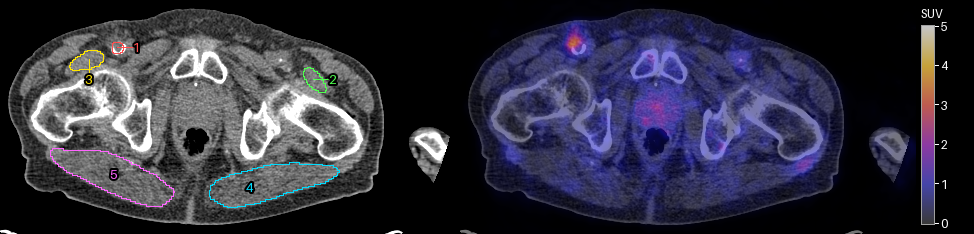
[18F]FDG PET/CT, axial slice; left: CT; right: fused PET/CT.
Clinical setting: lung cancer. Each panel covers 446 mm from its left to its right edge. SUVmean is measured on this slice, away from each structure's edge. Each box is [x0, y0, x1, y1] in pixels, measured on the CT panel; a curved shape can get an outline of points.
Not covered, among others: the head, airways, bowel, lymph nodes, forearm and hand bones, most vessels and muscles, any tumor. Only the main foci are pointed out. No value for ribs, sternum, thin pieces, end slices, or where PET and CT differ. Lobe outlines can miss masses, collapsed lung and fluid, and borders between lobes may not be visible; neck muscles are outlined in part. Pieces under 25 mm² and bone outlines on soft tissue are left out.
The slice passes through the pelvis.
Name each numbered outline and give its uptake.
1: right femoral artery
2: left iliopsoas, SUVmean 0.5
3: right iliopsoas, SUVmean 0.5
4: left gluteus maximus, SUVmean 0.5
5: right gluteus maximus, SUVmean 0.5
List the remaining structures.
Left ischium: [240, 108, 279, 159]; SUVmean 0.8
Left pubic bone: [200, 47, 226, 84]; SUVmean 0.9
Right hip bone around the acetabulum: [112, 99, 151, 152]; SUVmean 0.7
Right pubic bone: [170, 47, 197, 79]; SUVmean 1.1
Left femur: [262, 85, 362, 160]; SUVmean 0.4
Right femur: [31, 69, 131, 141]; SUVmean 0.4